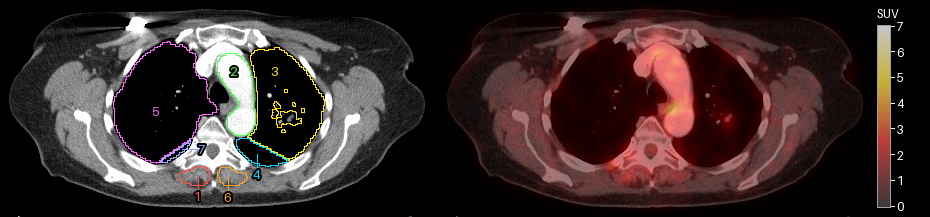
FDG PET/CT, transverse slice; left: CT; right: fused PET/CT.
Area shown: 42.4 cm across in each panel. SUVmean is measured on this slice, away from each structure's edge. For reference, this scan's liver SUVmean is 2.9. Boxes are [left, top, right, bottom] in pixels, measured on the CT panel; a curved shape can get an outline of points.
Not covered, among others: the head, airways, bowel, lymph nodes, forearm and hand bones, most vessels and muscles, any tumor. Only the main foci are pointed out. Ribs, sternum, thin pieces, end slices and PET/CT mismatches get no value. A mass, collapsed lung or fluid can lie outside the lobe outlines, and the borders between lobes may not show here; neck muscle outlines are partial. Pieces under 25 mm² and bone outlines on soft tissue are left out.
The slice passes through the chest.
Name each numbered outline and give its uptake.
1: right paraspinal muscles, mean SUV 1.8
2: aorta, mean SUV 2.5, similar to the liver
3: upper lobe of the left lung, mean SUV 0.6, well below the liver
4: lower lobe of the left lung
5: upper lobe of the right lung, mean SUV 0.6, well below the liver
6: left paraspinal muscles, mean SUV 1.5
7: lower lobe of the right lung
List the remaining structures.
Left scapula: outline 351,114 357,114 359,118 347,128 346,139 339,153 322,170 317,184 301,188 302,183 313,176 337,152 344,137 344,120
Right scapula: outline 76,110 89,115 89,137 99,155 115,169 128,174 133,183 105,178 107,168 90,146 86,125 76,118; mean SUV 1.0
Sternum: [195, 24, 249, 51]
Vertebrae (parts of two levels): [199, 116, 227, 138] and [182, 141, 244, 171]; mean SUV 1.7
Right ribs: [123, 50, 139, 75] and [106, 92, 112, 106] and [105, 115, 112, 134] and [173, 138, 197, 165] and [122, 152, 161, 171]
Left ribs: [257, 32, 267, 46] and [300, 58, 315, 77] and [325, 93, 332, 109] and [320, 119, 329, 138] and [229, 139, 249, 165] and [271, 153, 309, 174]